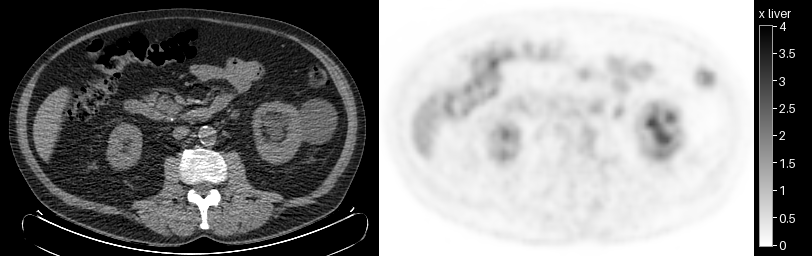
PET/CT with FDG, axial view; CT on the left, PET in inverted gray scale on the right.
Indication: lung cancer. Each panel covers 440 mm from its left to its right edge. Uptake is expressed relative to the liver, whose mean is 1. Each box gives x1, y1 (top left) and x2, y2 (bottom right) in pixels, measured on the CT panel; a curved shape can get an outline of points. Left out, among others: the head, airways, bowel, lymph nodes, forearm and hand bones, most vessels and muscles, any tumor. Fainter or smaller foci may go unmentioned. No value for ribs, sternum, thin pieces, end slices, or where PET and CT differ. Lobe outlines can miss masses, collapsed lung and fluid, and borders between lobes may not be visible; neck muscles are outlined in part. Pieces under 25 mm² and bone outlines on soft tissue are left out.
Abdomen.
Anatomy and uptake:
- Left kidney: x1=253 y1=102 x2=305 y2=163; mean uptake 1.4 times the liver's
- Right kidney: x1=106 y1=122 x2=142 y2=168; mean uptake 1.2 times the liver's
- Liver: x1=33 y1=87 x2=70 y2=157; here 1.0 times the whole liver's mean
- Pancreas: x1=144 y1=91 x2=180 y2=117; mean uptake 0.6 times the liver's
- Aorta: x1=198 y1=126 x2=216 y2=144; mean uptake 0.9 times the liver's
- Inferior vena cava: x1=172 y1=126 x2=188 y2=139
- Left deep back muscles: x1=210 y1=197 x2=268 y2=233; mean uptake 0.3 times the liver's
- Right deep back muscles: x1=142 y1=203 x2=198 y2=233; mean uptake 0.3 times the liver's
- Left psoas: x1=225 y1=153 x2=246 y2=189; mean uptake 0.4 times the liver's
- Right psoas: x1=164 y1=158 x2=178 y2=193; mean uptake 0.4 times the liver's
- Vertebrae (parts of two levels): x1=180 y1=149 x2=225 y2=182 and x1=188 y1=190 x2=192 y2=200 and x1=211 y1=190 x2=219 y2=200 and outline 193,194 202,199 211,194 216,198 216,203 210,204 206,208 206,228 201,227 202,216 198,205 190,200; mean uptake 0.5 times the liver's
On PET there is increased uptake at x1=268 y1=116 x2=291 y2=144 and x1=288 y1=114 x2=293 y2=120, in or next to the left kidney (brightest of these: peak uptake 2.8 times the liver's mean).